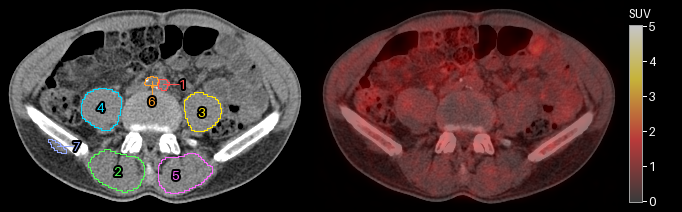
[18F]FDG PET/CT, axial view; left: CT; right: fused PET/CT.
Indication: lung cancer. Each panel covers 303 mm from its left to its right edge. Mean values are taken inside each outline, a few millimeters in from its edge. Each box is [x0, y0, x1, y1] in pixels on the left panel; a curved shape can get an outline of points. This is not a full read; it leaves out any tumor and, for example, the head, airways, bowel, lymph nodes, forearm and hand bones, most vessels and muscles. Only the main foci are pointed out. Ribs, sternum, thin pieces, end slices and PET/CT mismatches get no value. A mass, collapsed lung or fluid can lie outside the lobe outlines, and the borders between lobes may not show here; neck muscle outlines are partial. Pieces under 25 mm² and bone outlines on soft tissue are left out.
Level of the iliac crests.
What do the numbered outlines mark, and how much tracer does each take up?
1: left common iliac artery
2: right deep back muscles, SUVmean 0.7
3: left psoas, SUVmean 0.8
4: right psoas, SUVmean 0.9
5: left deep back muscles, SUVmean 0.7
6: right common iliac artery
7: right gluteus medius
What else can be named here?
Left ilium: outline 276,109 280,114 278,121 267,133 230,158 214,161 214,154; SUVmean 1.0
Right ilium: outline 25,105 33,106 84,143 87,155 77,156 48,135 28,116; SUVmean 1.1
Vertebrae (parts of two levels): outline 134,125 166,126 166,131 175,136 180,152 174,153 166,141 161,141 166,131 147,127 133,130 141,141 136,139 126,152 122,152 125,136 133,130 and [187, 139, 195, 145] and [130, 142, 140, 152] and [159, 143, 169, 152]